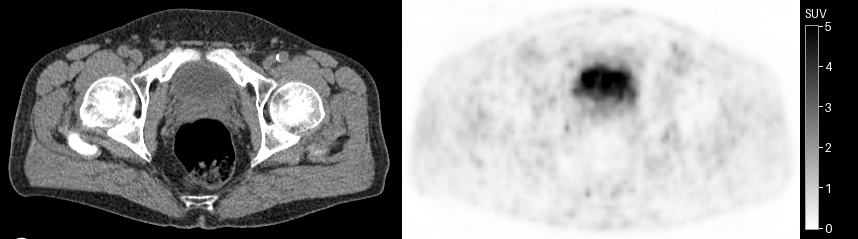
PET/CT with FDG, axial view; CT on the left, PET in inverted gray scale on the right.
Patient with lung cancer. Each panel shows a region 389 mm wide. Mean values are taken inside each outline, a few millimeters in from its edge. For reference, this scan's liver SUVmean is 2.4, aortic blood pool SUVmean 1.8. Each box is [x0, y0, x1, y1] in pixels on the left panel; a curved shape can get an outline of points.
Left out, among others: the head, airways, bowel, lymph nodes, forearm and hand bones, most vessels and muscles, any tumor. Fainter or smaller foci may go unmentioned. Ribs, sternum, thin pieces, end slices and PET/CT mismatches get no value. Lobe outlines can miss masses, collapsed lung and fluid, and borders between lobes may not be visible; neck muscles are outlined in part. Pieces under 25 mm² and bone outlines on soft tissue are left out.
The slice passes through the pelvis.
| Structure | Location | Uptake |
|---|---|---|
| urinary bladder | [171, 62, 234, 102] | peak above SUV 5, the top of the scale |
| left femoral artery | [275, 51, 288, 61] | - |
| right femoral artery | [118, 45, 129, 55] | - |
| left femoral vein | [263, 56, 274, 67] | - |
| right femoral vein | [129, 50, 142, 63] | - |
| left gluteus maximus | [220, 156, 370, 215] | SUVmean 0.4 |
| right gluteus maximus | [30, 153, 177, 214] | SUVmean 0.4 |
| left gluteus medius | [323, 122, 360, 163] | SUVmean 0.4 |
| right gluteus medius | [32, 113, 73, 154] | SUVmean 0.6 |
| left gluteus minimus | [323, 108, 339, 138] | - |
| left iliopsoas | [275, 56, 319, 80] | SUVmean 0.6 |
| right iliopsoas | [86, 51, 123, 70] | SUVmean 0.6 |
| left hip bone | outline 220,48 233,51 246,67 276,82 262,112 267,121 296,135 296,143 252,164 261,146 255,93 250,84 237,83 222,67 207,60 211,51 | SUVmean 0.9 |
| right hip bone | outline 177,47 196,51 197,58 181,64 168,80 158,80 151,85 142,128 143,144 150,153 146,160 126,144 110,137 109,130 140,110 141,99 130,78 159,64 | SUVmean 0.7 |
| coccyx or lowest sacrum | [183, 196, 216, 204] | - |
| left femur | [270, 82, 324, 135] | SUVmean 0.3 |
| right femur | [68, 76, 135, 155] | SUVmean 0.4 |